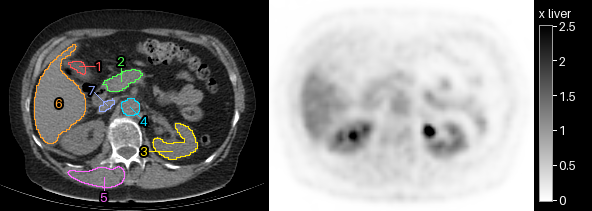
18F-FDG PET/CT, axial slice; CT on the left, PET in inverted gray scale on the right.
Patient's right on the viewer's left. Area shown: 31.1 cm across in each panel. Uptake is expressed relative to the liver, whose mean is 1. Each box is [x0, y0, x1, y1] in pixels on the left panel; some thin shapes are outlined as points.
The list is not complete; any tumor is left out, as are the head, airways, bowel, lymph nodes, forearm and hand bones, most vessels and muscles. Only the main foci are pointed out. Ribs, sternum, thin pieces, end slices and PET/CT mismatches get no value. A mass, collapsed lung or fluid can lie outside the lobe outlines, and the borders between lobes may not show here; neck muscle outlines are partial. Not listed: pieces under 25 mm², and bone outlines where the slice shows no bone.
The slice passes through the abdomen.
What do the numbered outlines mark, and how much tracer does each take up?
1: gallbladder
2: pancreas, about 0.7 x liver
3: left kidney, about 1.2 x liver
4: aorta, about 1.0 x liver
5: right paraspinal muscles, about 0.4 x liver
6: liver, mean uptake on this slice 1.0 times the whole liver's mean
7: IVC
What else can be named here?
Right kidney: [61, 120, 103, 155]; about 1.3 x liver
Left paraspinal muscles: [133, 164, 186, 187]; about 0.3 x liver
Right psoas muscle: [104, 144, 107, 151]
Vertebra: [101, 118, 147, 168]; about 0.6 x liver
Right ribs: [26, 99, 29, 110] and [33, 136, 40, 146] and [68, 164, 80, 167]
Left ribs: [231, 76, 235, 83] and [233, 112, 238, 125] and [206, 156, 213, 162] and [165, 164, 178, 168]
On PET there is increased uptake at [155, 126, 165, 136], in or next to the left kidney (peak above the display maximum of 2.5 x liver). On PET there is increased uptake at [80, 131, 88, 140], in or next to the right kidney (peak above the display maximum of 2.5 x liver).